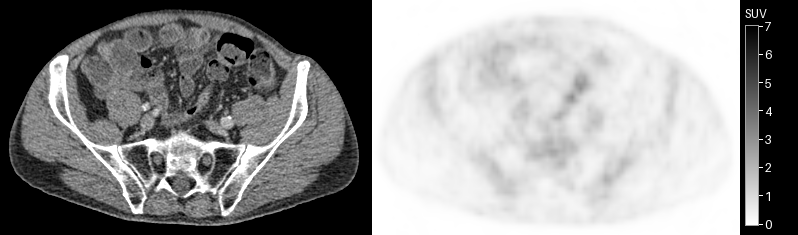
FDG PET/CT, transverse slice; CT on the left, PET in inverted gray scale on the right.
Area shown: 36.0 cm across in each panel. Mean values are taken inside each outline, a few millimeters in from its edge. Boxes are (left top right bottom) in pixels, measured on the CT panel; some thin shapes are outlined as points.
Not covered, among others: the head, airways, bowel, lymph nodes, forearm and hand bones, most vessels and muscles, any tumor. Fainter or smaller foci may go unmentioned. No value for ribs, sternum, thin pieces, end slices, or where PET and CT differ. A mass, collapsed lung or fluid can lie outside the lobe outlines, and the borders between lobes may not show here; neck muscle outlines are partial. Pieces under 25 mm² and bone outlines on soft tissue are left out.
Pelvis.
[{"structure": "left iliac artery", "location": "(221 116 233 127)"}, {"structure": "right iliac artery", "location": "(141 102 150 110)"}, {"structure": "left iliac vein", "location": "(206 120 227 135)"}, {"structure": "right iliac vein", "location": "(140 114 153 129)"}, {"structure": "left deep back muscles", "location": "(186 194 214 215)", "uptake": "SUVmean 0.3"}, {"structure": "right deep back muscles", "location": "(148 190 174 212)", "uptake": "SUVmean 0.5"}, {"structure": "left gluteus maximus", "location": "(243 173 314 209)", "uptake": "SUVmean 0.3"}, {"structure": "right gluteus maximus", "location": "(58 170 122 206)", "uptake": "SUVmean 0.4"}, {"structure": "left gluteus medius", "location": "outline 323,85 327,85 339,100 337,149 325,160 295,167 252,186 257,174 283,148 300,141 318,126", "uptake": "SUVmean 0.4"}, {"structure": "right gluteus medius", "location": "outline 29,100 39,102 54,126 87,156 110,171 114,181 62,161 44,160 27,149 21,127", "uptake": "SUVmean 0.4"}, {"structure": "left gluteus minimus", "location": "outline 309,73 316,74 320,85 316,123 299,140 283,146 308,113 306,80", "uptake": "SUVmean 0.5"}, {"structure": "right gluteus minimus", "location": "(46 108 65 129) and (41 82 46 99)"}, {"structure": "left iliopsoas", "location": "(232 67 297 143)", "uptake": "SUVmean 0.5"}, {"structure": "right iliopsoas", "location": "(67 84 139 143)", "uptake": "SUVmean 0.5"}, {"structure": "left ilium", "location": "outline 303,60 307,60 310,66 305,80 307,113 302,123 280,142 243,188 233,209 223,215 218,191 237,169 248,145 262,147 268,144 285,126 297,92 297,67", "uptake": "SUVmean 1.2"}, {"structure": "right ilium", "location": "outline 63,54 68,57 66,98 74,123 97,144 104,147 116,145 120,160 142,185 145,198 140,213 132,212 117,177 55,115 49,103 49,67 55,57", "uptake": "SUVmean 1.2"}, {"structure": "sacrum", "location": "(118 133 243 196)", "uptake": "SUVmean 1.0"}]